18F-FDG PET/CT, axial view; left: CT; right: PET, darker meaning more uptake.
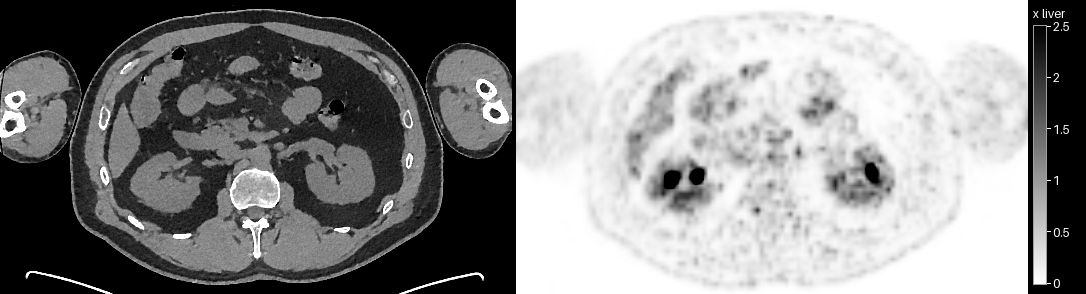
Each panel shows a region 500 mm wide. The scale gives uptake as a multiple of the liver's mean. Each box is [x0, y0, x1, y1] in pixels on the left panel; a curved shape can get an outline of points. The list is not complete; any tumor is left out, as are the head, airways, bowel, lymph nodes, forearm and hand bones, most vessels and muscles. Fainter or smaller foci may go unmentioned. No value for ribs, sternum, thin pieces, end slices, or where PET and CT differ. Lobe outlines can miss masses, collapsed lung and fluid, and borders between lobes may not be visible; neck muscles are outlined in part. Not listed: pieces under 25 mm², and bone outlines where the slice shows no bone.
Abdominal level.
On this slice:
Left kidney: [307, 144, 375, 203]; mean uptake 1.4 times the liver's
Right kidney: [130, 152, 198, 210]; mean uptake 1.7 times the liver's
Liver: [109, 107, 139, 175]; here 0.9 times the whole liver's mean
Pancreas: [201, 124, 244, 147]; mean uptake 0.5 times the liver's
Aorta: [250, 145, 271, 164]; mean uptake 0.9 times the liver's
Inferior vena cava: [216, 141, 238, 158]; mean uptake 0.7 times the liver's
Left deep back muscles: [263, 222, 351, 267]; mean uptake 0.2 times the liver's
Right deep back muscles: [160, 230, 250, 267]; mean uptake 0.2 times the liver's
Left psoas: [283, 185, 290, 207]
Right psoas: [218, 191, 230, 215]
Vertebra: [229, 172, 280, 209] and [242, 219, 268, 257]; mean uptake 0.5 times the liver's
Right ribs: [98, 106, 110, 129] and [101, 166, 108, 184] and [129, 216, 143, 229] and [174, 234, 191, 238]
Left ribs: [403, 110, 411, 127] and [406, 154, 411, 167] and [383, 200, 393, 213] and [334, 227, 348, 232]
On PET there is increased uptake at [349, 163, 364, 184], in or next to the left kidney (peak above 2.5 times the liver's mean, the top of the scale). Increased uptake in or close to the right kidney lies at [146, 170, 164, 194] and [173, 167, 188, 184]; brightest of these: peak above 2.5 times the liver's mean, the top of the scale.